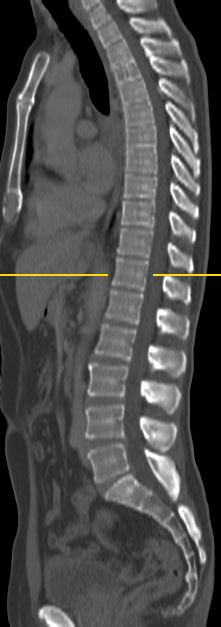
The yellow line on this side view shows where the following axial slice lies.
The line runs through the body of T12.
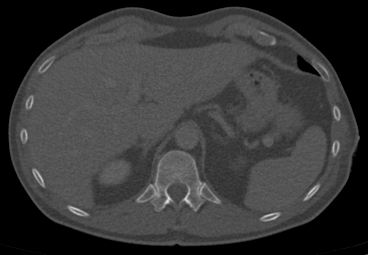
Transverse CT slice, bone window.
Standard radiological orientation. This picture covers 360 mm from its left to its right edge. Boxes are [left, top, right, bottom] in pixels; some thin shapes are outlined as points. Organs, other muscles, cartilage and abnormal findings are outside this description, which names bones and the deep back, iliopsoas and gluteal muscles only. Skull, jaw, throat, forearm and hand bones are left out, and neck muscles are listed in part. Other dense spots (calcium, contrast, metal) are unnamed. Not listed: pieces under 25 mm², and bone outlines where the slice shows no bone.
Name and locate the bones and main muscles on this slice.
On this slice:
- T12 vertebra: [152, 150, 202, 211]
- Left 7th rib: [314, 62, 328, 80]
- Left 8th rib: [334, 105, 339, 120]
- Left 9th rib: [332, 141, 339, 155]
- Left 10th rib: [303, 184, 319, 200]
- Left 11th rib: [260, 213, 279, 221]
- Left 12th rib: [201, 183, 220, 203]
- Right 7th rib: [38, 56, 54, 72]
- Right 8th rib: [26, 96, 32, 109]
- Right 9th rib: [21, 130, 26, 143]
- Right 10th rib: [32, 169, 45, 188]
- Right 11th rib: [69, 206, 88, 215]
- Right 12th rib: [136, 184, 155, 202]
- Left deep back muscles: [183, 207, 249, 234]
- Right deep back muscles: [103, 206, 173, 231]